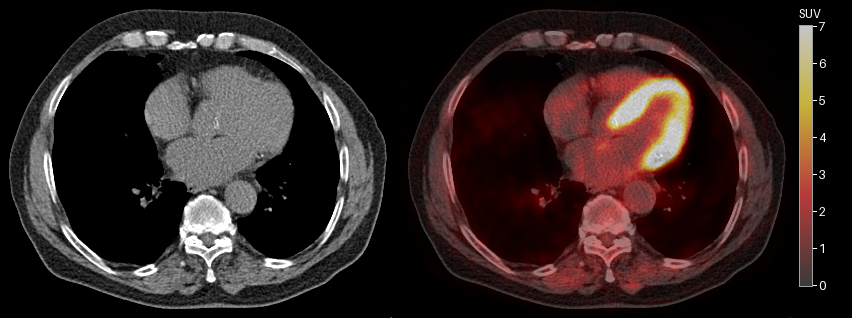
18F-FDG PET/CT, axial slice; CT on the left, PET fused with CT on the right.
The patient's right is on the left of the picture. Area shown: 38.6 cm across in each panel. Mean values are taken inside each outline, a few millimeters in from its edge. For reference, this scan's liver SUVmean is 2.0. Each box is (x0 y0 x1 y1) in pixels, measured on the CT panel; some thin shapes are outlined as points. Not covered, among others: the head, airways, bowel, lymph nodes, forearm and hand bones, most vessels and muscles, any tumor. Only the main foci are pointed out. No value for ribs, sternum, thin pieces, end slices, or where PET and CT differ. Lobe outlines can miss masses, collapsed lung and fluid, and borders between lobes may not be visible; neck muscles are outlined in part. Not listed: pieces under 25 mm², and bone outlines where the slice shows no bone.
Chest.
| Structure | Location | Uptake |
|---|---|---|
| lower lobe of the left lung | (239 160 338 257) | mean SUV 0.5, well below the liver |
| lower lobe of the right lung | (54 161 190 263) | mean SUV 0.5, well below the liver |
| middle lobe of the right lung | (52 52 161 172) | mean SUV 0.4, well below the liver |
| upper lobe of the left lung | outline 240,52 272,56 301,75 329,118 338,169 325,168 317,163 318,159 268,165 290,142 296,123 296,101 290,87 273,69 259,58 | mean SUV 0.3, well below the liver |
| heart muscle | outline 262,80 278,81 290,90 296,115 284,148 267,159 254,159 254,155 276,139 282,128 285,120 282,95 275,89 260,89 235,114 219,109 243,87 | above the display maximum of SUV 7 |
| left atrium | (168 136 252 183) | mean SUV 1.7, similar to the liver |
| right atrium | (143 81 190 140) | mean SUV 1.3, below the liver |
| left ventricle | (214 89 284 155) | mean SUV 3.7, above the liver |
| right ventricle | (185 64 261 108) | mean SUV 1.9, similar to the liver |
| aorta | (225 181 256 214) and (194 110 208 131) | mean SUV 1.4, below the liver |
| left paraspinal muscles | (217 257 265 285) | mean SUV 1.2 |
| right paraspinal muscles | (146 258 202 289) | mean SUV 1.4 |
| vertebrae (parts of three levels) | (189 195 213 203) and (185 207 232 234) and (185 237 201 243) and (216 238 228 242) and (185 243 232 265) and (206 269 215 282) | mean SUV 1.7 |
| right ribs | (49 78 68 114) and (45 153 56 202) and outline 62,226 67,227 115,274 100,268 72,245 and (181 228 186 242) and (134 264 156 276) | - |
| left ribs | (272 50 301 71) and (325 96 339 129) and (340 147 347 182) and (319 200 342 246) and (265 258 290 266) | - |